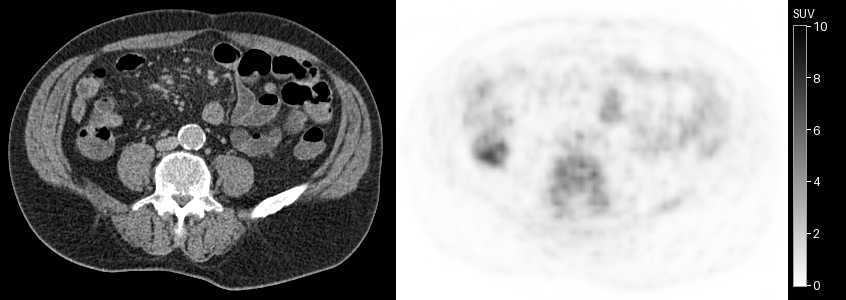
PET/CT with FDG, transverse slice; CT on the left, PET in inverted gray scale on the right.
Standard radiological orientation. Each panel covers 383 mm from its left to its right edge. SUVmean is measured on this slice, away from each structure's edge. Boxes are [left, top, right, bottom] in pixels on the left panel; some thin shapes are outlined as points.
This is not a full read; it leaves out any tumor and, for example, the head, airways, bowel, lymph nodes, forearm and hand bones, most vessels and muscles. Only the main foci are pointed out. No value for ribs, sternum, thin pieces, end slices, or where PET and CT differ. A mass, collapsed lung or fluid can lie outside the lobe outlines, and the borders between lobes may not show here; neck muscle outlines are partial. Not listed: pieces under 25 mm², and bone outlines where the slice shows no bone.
Lower abdomen, at the iliac crests.
The aorta is at [180, 123, 204, 147], SUVmean 1.7. Inferior vena cava at [156, 137, 178, 150]. Left deep back muscles, [186, 214, 242, 258], SUVmean 0.8. Right deep back muscles [116, 211, 173, 252]: SUVmean 0.8. The left psoas is at [216, 156, 252, 195], SUVmean 0.7. The right psoas is at [119, 143, 153, 188], SUVmean 0.6. Left hip bone outline 304,184 306,189 296,200 276,212 250,217 252,210 261,202: SUVmean 1.6. The vertebra is at [134, 153, 222, 224], SUVmean 3.8.
There is also increased uptake at [81, 142, 109, 165] (peak SUV 7.1 in this picture), outside the named organs.